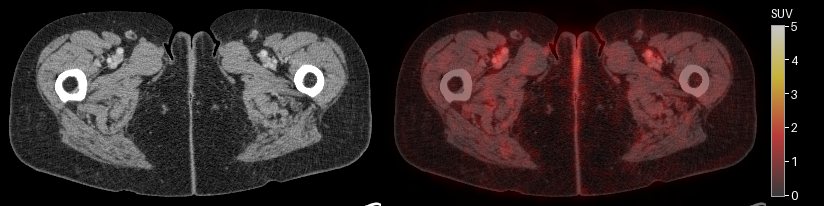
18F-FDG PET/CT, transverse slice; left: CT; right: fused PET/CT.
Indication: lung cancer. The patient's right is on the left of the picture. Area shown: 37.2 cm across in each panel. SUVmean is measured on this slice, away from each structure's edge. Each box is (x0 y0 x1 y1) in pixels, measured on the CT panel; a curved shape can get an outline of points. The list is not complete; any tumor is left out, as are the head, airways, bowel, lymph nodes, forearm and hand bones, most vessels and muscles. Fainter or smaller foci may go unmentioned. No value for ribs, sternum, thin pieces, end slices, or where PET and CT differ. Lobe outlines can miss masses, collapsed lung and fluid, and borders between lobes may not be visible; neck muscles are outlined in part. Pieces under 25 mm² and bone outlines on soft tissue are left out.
Level of the upper thighs, below the pelvic bones.
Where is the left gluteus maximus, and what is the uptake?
At (245 110 316 161); SUVmean 0.6.
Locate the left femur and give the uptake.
At (294 64 323 96); SUVmean 0.7.
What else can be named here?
Right femur: (55 68 86 101); SUVmean 0.6
Right gluteus maximus: (59 116 145 166); SUVmean 0.6